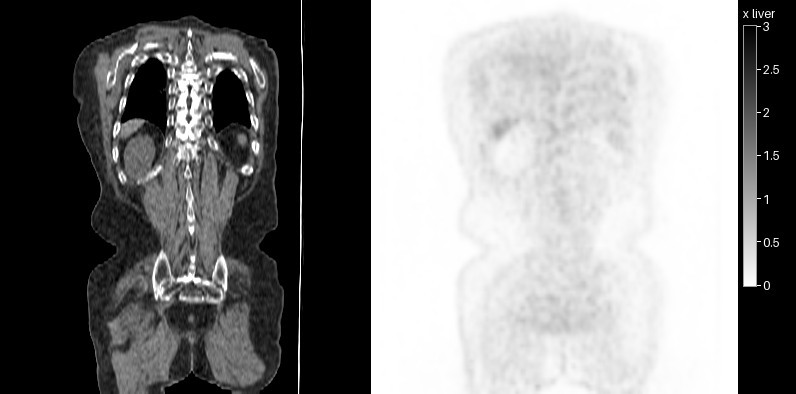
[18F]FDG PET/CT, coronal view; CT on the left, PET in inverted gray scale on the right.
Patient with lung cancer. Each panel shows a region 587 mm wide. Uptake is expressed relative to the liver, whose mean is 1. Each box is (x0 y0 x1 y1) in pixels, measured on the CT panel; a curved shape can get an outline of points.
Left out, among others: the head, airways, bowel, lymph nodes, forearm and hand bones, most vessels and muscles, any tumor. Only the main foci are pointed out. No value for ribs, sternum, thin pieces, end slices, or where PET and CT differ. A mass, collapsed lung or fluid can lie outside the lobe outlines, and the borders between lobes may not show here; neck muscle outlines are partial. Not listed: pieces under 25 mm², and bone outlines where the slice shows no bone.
The plane lies in the back part of the trunk.
Outlined structures:
Liver: (120 119 143 137); mean uptake on this slice 0.9 times the whole liver's mean
Left lower lobe: (212 69 250 130); mean uptake 0.5 times the liver's
Right lower lobe: (122 56 166 130); mean uptake 0.5 times the liver's
Spleen: (236 134 247 146)
Left deep back muscles: (193 150 233 277) and (193 38 211 68); mean uptake 0.3 times the liver's
Right deep back muscles: (145 159 188 274) and (170 34 186 58); mean uptake 0.3 times the liver's
Left gluteus maximus: (207 260 256 384); mean uptake 0.3 times the liver's
Right gluteus maximus: (111 256 175 393); mean uptake 0.3 times the liver's
Left ilium: (212 256 227 290); mean uptake 0.3 times the liver's
Right ilium: (152 250 170 293); mean uptake 0.3 times the liver's
Sacrum: (160 266 222 302); mean uptake 0.4 times the liver's
Left scapula: outline 251,59 252,62 255,63 258,71 263,75 263,87 260,87 260,84 256,80 256,75 254,74 253,66 251,65
Right scapula: outline 134,44 136,44 135,52 127,52 126,55 123,55 122,58 118,59 118,65 115,72 114,83 107,83 108,72 115,71 117,59 119,58 119,56 121,56 122,53 125,52 125,50 129,50 130,47 133,47
Vertebrae (parts of 14 levels): (188 31 191 37) and (188 41 191 52) and (185 53 192 62) and (171 56 177 65) and (205 56 211 62) and (182 63 196 74) and (174 72 207 87) and (176 84 187 99) and (190 88 203 102) and (176 100 187 118) and (190 100 203 118) and (174 119 203 140) and (172 141 204 158) and (173 156 178 165) and (185 166 191 177) and (186 184 192 202) and (187 203 194 221) and (188 225 193 234) and (192 256 194 259); mean uptake 0.7 times the liver's
Right ribs: (144 44 154 49) and (157 53 169 62) and (132 56 147 65) and (168 69 173 77) and (125 75 133 87) and (168 84 175 93) and (119 97 124 112) and (169 100 175 108) and (167 116 173 124) and (114 122 119 137) and (166 138 170 146) and (113 147 117 162) and (143 166 160 177) and (119 172 124 183)
Left ribs: (218 53 233 58) and (207 69 220 74) and (234 69 247 80) and (205 84 212 93) and (246 94 253 105) and (204 100 210 108) and (251 116 258 130) and (205 116 211 124) and (209 138 216 149) and (253 141 258 152) and (242 166 252 174)